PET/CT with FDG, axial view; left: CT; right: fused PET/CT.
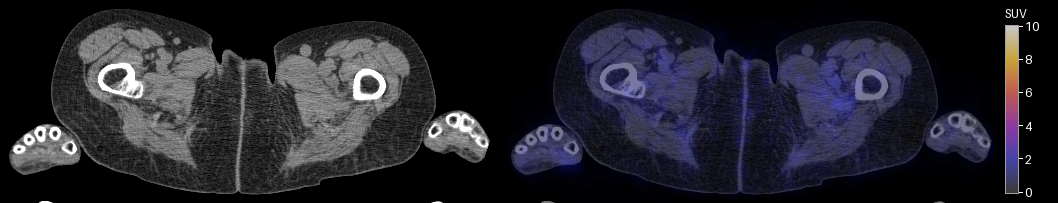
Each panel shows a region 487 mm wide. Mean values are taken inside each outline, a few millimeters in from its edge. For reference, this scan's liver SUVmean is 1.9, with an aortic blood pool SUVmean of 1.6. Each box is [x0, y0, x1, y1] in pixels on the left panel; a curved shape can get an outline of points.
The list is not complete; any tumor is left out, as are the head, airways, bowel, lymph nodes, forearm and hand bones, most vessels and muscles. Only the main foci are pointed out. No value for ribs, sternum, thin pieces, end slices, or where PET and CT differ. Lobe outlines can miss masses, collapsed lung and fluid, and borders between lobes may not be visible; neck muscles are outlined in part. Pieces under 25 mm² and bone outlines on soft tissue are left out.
Upper thighs.
Left gluteus maximus, [295, 110, 369, 161], mean SUV 0.7. Right gluteus maximus, [113, 100, 187, 159], mean SUV 0.6. Left femur, [353, 68, 385, 100], mean SUV 0.8. Right femur, [97, 62, 142, 97], mean SUV 0.9.